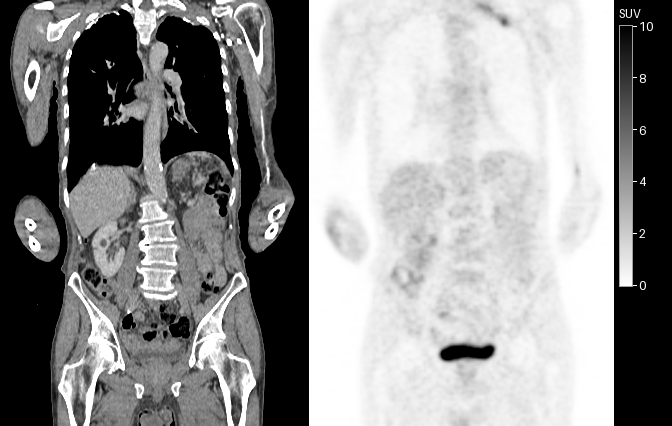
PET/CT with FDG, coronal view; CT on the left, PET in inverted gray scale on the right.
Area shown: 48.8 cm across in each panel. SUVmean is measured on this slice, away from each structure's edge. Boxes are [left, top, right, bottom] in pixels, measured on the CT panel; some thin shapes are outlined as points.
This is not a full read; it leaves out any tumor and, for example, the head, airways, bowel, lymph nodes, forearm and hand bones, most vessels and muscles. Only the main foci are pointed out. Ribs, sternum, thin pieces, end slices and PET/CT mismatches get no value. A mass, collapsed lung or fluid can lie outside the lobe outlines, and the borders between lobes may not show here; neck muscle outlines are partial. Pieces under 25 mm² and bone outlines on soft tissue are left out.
The plane lies in the middle of the trunk.
Structures:
Left adrenal gland: [171, 175, 178, 181]
Right adrenal gland: [126, 184, 135, 207]
Urinary bladder: [132, 345, 184, 359]; peak above SUV 10, the top of the scale
Right kidney: [92, 220, 123, 277] and [119, 218, 123, 222]; SUVmean 2.3, above the liver
Liver: [70, 167, 130, 237]; SUVmean 2.0
Left lower lobe: [160, 86, 233, 172]; SUVmean 0.4, well below the liver
Right lower lobe: [66, 88, 142, 190] and [122, 60, 142, 83] and [124, 90, 134, 102] and [110, 86, 114, 87]; SUVmean 0.5, well below the liver
Left upper lobe: [156, 17, 223, 98]; SUVmean 0.5, well below the liver
Right upper lobe: [68, 11, 137, 93]; SUVmean 0.5, well below the liver
Pancreas: [199, 176, 205, 183]
Spleen: [187, 150, 209, 157]
Stomach: [171, 160, 189, 175]; SUVmean 2.1, similar to the liver
Left atrium: [131, 107, 142, 113]
Aorta: [143, 94, 165, 198] and [148, 43, 167, 83]; SUVmean 1.7, similar to the liver
Left iliac vein: [176, 283, 189, 314]; SUVmean 1.4, below the liver
Right iliac vein: [126, 289, 139, 309]; SUVmean 1.8, similar to the liver
Portal and splenic vein: [196, 175, 202, 181]
Pulmonary artery: [164, 71, 181, 91]; SUVmean 1.3, below the liver
Left gluteus medius: [235, 289, 255, 352]; SUVmean 0.7
Right gluteus medius: [56, 289, 78, 365]; SUVmean 0.7
Left gluteus minimus: [223, 298, 241, 354]; SUVmean 0.8
Right gluteus minimus: outline 77,298 80,298 83,302 90,315 91,322 88,337 81,350 68,361 79,339 82,326 82,315 77,307; SUVmean 0.9
Left iliopsoas: outline 176,223 198,274 198,301 203,302 209,295 217,293 228,283 227,290 223,296 200,318 195,316 192,311 192,306 185,296 180,279 178,250 181,238 176,234; SUVmean 1.0
Right iliopsoas: outline 133,229 135,229 138,236 139,260 135,268 130,292 120,306 116,318 110,320 87,296 85,289 96,298 109,300 110,302 115,301 115,278 124,260 124,253 127,250 127,244; SUVmean 0.9
Left ilium and acetabulum: outline 235,272 242,274 245,286 232,294 223,308 219,326 224,337 222,341 208,342 200,350 199,348 195,353 195,359 201,360 202,365 201,367 196,365 190,367 188,360 192,354 192,345 197,327 204,315 224,296; SUVmean 1.1
Left inferior pubic (ischiopubic) ramus: [171, 381, 180, 395]
Right ilium and acetabulum: outline 73,272 78,274 84,294 109,319 118,343 123,362 123,371 122,369 112,369 113,362 117,361 116,354 112,356 112,353 105,346 91,344 89,341 92,331 91,315 82,298 68,284; SUVmean 1.2
Right inferior pubic (ischiopubic) ramus: [134, 383, 142, 397]
Sacrum: [143, 293, 170, 299]
Left clavicle: [216, 0, 235, 3]
Left femur: [198, 340, 254, 425]; SUVmean 0.6
Right femur: [59, 342, 113, 425]; SUVmean 0.6
Left humerus: [234, 2, 264, 74]; SUVmean 0.5
Right humerus: [24, 60, 39, 100] and [39, 28, 42, 31]; SUVmean 0.6
Left scapula: [212, 4, 232, 16]; SUVmean 1.1
Right scapula: [46, 15, 78, 40] and [35, 2, 53, 8]; SUVmean 1.1
Vertebrae (parts of 8 levels): [132, 0, 142, 3] and [152, 0, 170, 5] and [133, 4, 155, 25] and [136, 26, 153, 40] and [141, 41, 147, 44] and [138, 201, 166, 220] and [139, 221, 175, 245] and [141, 244, 178, 264] and [137, 266, 175, 290]; SUVmean 1.9
Right ribs: [121, 4, 132, 12] and [86, 13, 97, 22] and [73, 32, 79, 40] and [66, 49, 70, 59] and [63, 68, 67, 76] and [63, 86, 65, 95] and [63, 105, 67, 117] and [65, 128, 67, 144] and [62, 156, 67, 168] and [63, 190, 67, 205]
Left ribs: [170, 0, 184, 8] and [157, 9, 162, 16] and [196, 17, 207, 25] and [213, 32, 219, 40] and [220, 49, 224, 57] and [221, 66, 226, 74] and [223, 83, 228, 91] and [225, 99, 230, 113] and [228, 128, 231, 144] and [232, 158, 236, 168] and [230, 188, 234, 204]
A focus of increased uptake lies in the lower neck or upper chest, left of the midline, next to the left upper lobe and a left rib, at [167, 2, 200, 25]; peak SUV 6.3 in this picture.